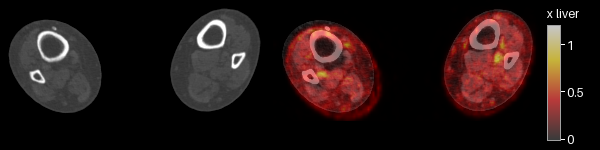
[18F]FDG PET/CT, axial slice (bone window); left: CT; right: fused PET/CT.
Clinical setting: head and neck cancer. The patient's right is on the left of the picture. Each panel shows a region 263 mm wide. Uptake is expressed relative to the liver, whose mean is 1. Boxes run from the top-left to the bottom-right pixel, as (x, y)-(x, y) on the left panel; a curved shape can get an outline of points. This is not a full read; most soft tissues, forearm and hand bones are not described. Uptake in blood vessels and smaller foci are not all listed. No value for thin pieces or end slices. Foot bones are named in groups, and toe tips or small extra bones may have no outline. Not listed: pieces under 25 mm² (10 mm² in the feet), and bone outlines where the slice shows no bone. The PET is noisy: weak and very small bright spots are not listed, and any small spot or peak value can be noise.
The slice passes through the lower legs.
| Structure | Location | Uptake |
|---|---|---|
| left fibula | (230, 51)-(245, 69) | - |
| right fibula | (29, 69)-(45, 84) | - |
| left tibia | (196, 19)-(226, 50) | about 0.1 x liver |
| right tibia | (36, 29)-(69, 62) | about 0.1 x liver |